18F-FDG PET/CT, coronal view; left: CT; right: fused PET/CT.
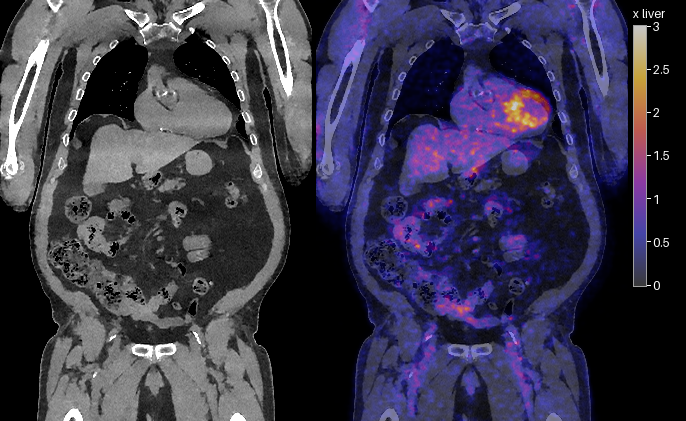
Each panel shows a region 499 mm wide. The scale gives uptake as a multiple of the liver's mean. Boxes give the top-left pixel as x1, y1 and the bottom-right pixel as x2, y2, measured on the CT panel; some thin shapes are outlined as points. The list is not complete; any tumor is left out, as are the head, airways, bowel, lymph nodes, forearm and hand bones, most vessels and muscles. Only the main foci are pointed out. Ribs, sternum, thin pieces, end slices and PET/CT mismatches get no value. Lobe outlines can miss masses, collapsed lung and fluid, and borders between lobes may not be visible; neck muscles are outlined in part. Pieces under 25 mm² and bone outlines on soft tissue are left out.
The plane lies in the middle of the trunk.
Gallbladder, x1=83 y1=182 x2=106 y2=194, mean uptake 0.5 times the liver's. Liver, x1=81 y1=122 x2=197 y2=185, mean uptake on this slice 0.9 times the whole liver's mean. The right middle lobe is at x1=70 y1=91 x2=134 y2=135, mean uptake 0.1 times the liver's. Left upper lobe, x1=174 y1=39 x2=239 y2=106 and x1=236 y1=115 x2=246 y2=136, mean uptake 0.2 times the liver's. Right upper lobe, x1=82 y1=41 x2=146 y2=96, mean uptake 0.2 times the liver's. Pancreas x1=157 y1=176 x2=185 y2=191: mean uptake 0.2 times the liver's. Stomach x1=184 y1=149 x2=211 y2=174 and x1=142 y1=171 x2=160 y2=188: mean uptake 0.5 times the liver's. The myocardium is at x1=180 y1=94 x2=231 y2=138, mean uptake 1.4 times the liver's. Right atrium, x1=133 y1=87 x2=165 y2=130, mean uptake 0.8 times the liver's. Left ventricle x1=192 y1=101 x2=226 y2=130: mean uptake 1.8 times the liver's. Right ventricle, x1=162 y1=79 x2=204 y2=133, mean uptake 0.9 times the liver's. Aorta at x1=147 y1=66 x2=169 y2=103. The left external iliac or femoral artery is at x1=191 y1=324 x2=203 y2=346, mean uptake 0.7 times the liver's. The right external iliac or femoral artery is at x1=107 y1=327 x2=117 y2=340. Left external iliac or femoral vein x1=190 y1=335 x2=199 y2=359: mean uptake 0.9 times the liver's. Right external iliac or femoral vein: x1=110 y1=336 x2=120 y2=355. Portal and splenic vein at x1=133 y1=160 x2=139 y2=163. Left iliopsoas, x1=205 y1=316 x2=229 y2=364, mean uptake 0.3 times the liver's. The right iliopsoas is at x1=82 y1=316 x2=106 y2=360, mean uptake 0.4 times the liver's. Left pubic bone x1=154 y1=344 x2=176 y2=360: mean uptake 0.4 times the liver's. The right pubic bone is at x1=131 y1=344 x2=151 y2=358, mean uptake 0.3 times the liver's. Left clavicle x1=173 y1=0 x2=206 y2=24: mean uptake 0.3 times the liver's. The right clavicle is at x1=124 y1=7 x2=148 y2=25, mean uptake 0.4 times the liver's. The left femur is at x1=229 y1=411 x2=246 y2=420. The right femur is at x1=63 y1=406 x2=82 y2=420, mean uptake 0.3 times the liver's. Left humerus, outline 259,0 279,0 277,2 277,20 284,35 287,49 291,74 289,91 285,89 278,71 271,40 269,39 266,11, mean uptake 0.3 times the liver's. Right humerus, outline 44,29 48,29 47,48 13,141 17,169 14,174 6,176 4,161 9,151 9,119 13,101 18,85 23,78 30,51 37,44 and x1=47 y1=0 x2=62 y2=15, mean uptake 0.4 times the liver's. Sternum at x1=141 y1=22 x2=157 y2=41 and x1=164 y1=21 x2=178 y2=34. The right ribs are at x1=110 y1=40 x2=117 y2=48 and x1=93 y1=56 x2=99 y2=63 and x1=82 y1=71 x2=89 y2=80 and x1=76 y1=90 x2=83 y2=99 and x1=68 y1=110 x2=76 y2=120 and x1=63 y1=134 x2=67 y2=145 and x1=58 y1=159 x2=64 y2=168. Left ribs: x1=190 y1=27 x2=193 y2=33 and x1=206 y1=40 x2=213 y2=48 and x1=222 y1=56 x2=229 y2=63 and x1=230 y1=71 x2=237 y2=80 and x1=237 y1=90 x2=243 y2=101 and x1=242 y1=112 x2=249 y2=121 and x1=250 y1=135 x2=256 y2=144 and x1=253 y1=165 x2=260 y2=176.